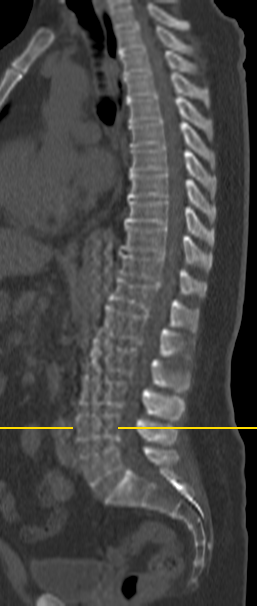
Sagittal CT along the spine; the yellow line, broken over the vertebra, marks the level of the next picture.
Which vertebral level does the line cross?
The line runs through the body of L4.
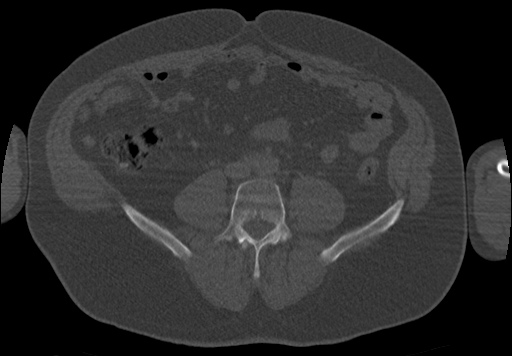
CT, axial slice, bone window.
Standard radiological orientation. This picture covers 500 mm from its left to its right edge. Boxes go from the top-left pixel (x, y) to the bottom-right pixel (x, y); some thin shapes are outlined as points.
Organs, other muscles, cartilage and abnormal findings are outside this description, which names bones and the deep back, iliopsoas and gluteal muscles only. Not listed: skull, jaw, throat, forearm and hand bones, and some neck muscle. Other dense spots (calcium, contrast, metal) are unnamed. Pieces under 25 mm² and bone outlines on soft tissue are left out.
Structures:
- L4 vertebra: outline (252, 180) (271, 181) (279, 187) (283, 222) (290, 232) (287, 239) (260, 247) (257, 253) (259, 276) (256, 279) (255, 247) (247, 240) (238, 242) (236, 236) (230, 240) (217, 239) (231, 220) (238, 186)
- Left ilium: outline (400, 198) (404, 198) (404, 205) (399, 217) (387, 229) (355, 242) (333, 262) (320, 260) (320, 253) (338, 238) (364, 227)
- Right ilium: outline (123, 201) (173, 233) (191, 250) (190, 259) (180, 259) (160, 240) (138, 228) (124, 212)
- Left deep back muscles: (264, 243) to (320, 305)
- Right deep back muscles: (192, 244) to (251, 306)
- Left psoas: (291, 177) to (340, 228)
- Right psoas: (175, 170) to (228, 228)